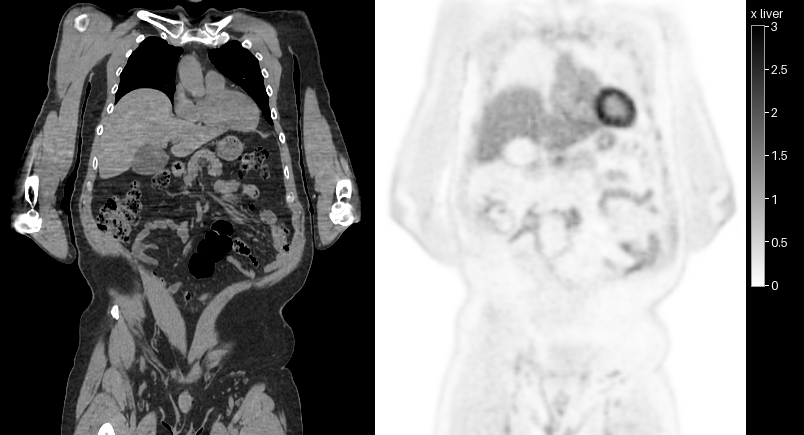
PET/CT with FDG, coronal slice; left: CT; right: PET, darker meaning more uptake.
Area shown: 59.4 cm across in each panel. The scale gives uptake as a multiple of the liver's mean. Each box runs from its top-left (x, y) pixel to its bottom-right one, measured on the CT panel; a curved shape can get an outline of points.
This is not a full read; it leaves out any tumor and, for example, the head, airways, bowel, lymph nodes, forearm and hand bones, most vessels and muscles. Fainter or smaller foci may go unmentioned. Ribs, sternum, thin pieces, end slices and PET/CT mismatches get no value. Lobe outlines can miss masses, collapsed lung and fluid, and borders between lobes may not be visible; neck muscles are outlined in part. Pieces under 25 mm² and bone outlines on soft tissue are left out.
The plane lies in the front part of the trunk.
Outlined structures:
Gallbladder: (132, 146) to (166, 175); mean uptake 0.3 times the liver's
Liver: (98, 89) to (222, 179); mean uptake on this slice 0.9 times the whole liver's mean
Right middle lobe: (115, 70) to (174, 102); mean uptake 0.3 times the liver's
Left upper lobe: outline (231, 42) (237, 42) (241, 49) (247, 51) (257, 62) (262, 85) (267, 95) (267, 107) (271, 125) (264, 119) (262, 111) (249, 95) (235, 82) (224, 77) (209, 59) (208, 56) (211, 51) (220, 50) (221, 47); mean uptake 0.2 times the liver's
Right upper lobe: (125, 38) to (182, 78); mean uptake 0.2 times the liver's
Pancreas: (184, 149) to (220, 186); mean uptake 0.5 times the liver's
Stomach: (216, 136) to (243, 162); mean uptake 0.6 times the liver's
Myocardium: (213, 89) to (259, 129); mean uptake 1.7 times the liver's
Right atrium: (172, 82) to (193, 118); mean uptake 0.8 times the liver's
Left ventricle: (224, 95) to (253, 125); mean uptake 1.4 times the liver's
Right ventricle: (191, 81) to (226, 125); mean uptake 0.9 times the liver's
Aorta: (179, 57) to (203, 97); mean uptake 0.8 times the liver's
Right external iliac or femoral artery: (140, 357) to (144, 370)
Portal and splenic vein: (172, 141) to (177, 144)
Pulmonary artery: (205, 70) to (222, 81); mean uptake 0.8 times the liver's
Right iliopsoas: (119, 324) to (135, 367); mean uptake 0.2 times the liver's
Right ilium: (110, 305) to (118, 318)
Left clavicle: (205, 18) to (230, 34); mean uptake 0.4 times the liver's
Right clavicle: (138, 10) to (183, 37); mean uptake 0.4 times the liver's
Right femur: (98, 422) to (114, 434); mean uptake 0.3 times the liver's
Left humerus: (331, 179) to (350, 214); mean uptake 0.2 times the liver's
Right humerus: (25, 176) to (38, 222) and (75, 15) to (87, 30); mean uptake 0.2 times the liver's
Sternum: (180, 29) to (213, 43)
Right ribs: (136, 35) to (143, 41) and (126, 50) to (130, 56) and (116, 67) to (120, 74) and (111, 85) to (117, 91) and (108, 103) to (113, 112) and (97, 124) to (102, 134) and (92, 157) to (96, 167)
Left ribs: (222, 32) to (229, 43) and (243, 40) to (251, 47) and (256, 53) to (261, 59) and (262, 69) to (267, 77) and (266, 85) to (272, 94) and (271, 108) to (275, 118) and (280, 132) to (284, 141) and (285, 167) to (288, 176) and (287, 192) to (293, 200)